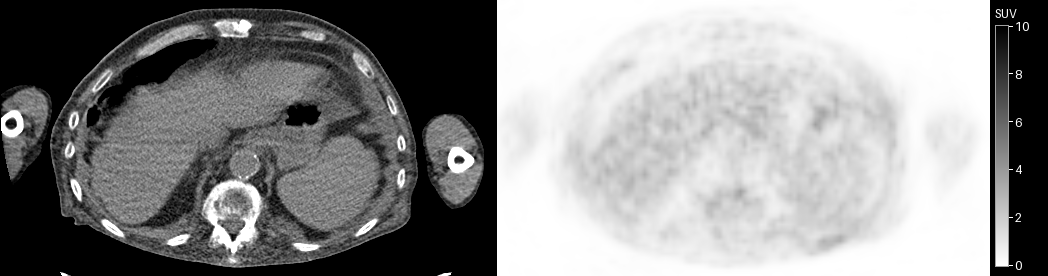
18F-FDG PET/CT, axial slice; CT on the left, PET in inverted gray scale on the right.
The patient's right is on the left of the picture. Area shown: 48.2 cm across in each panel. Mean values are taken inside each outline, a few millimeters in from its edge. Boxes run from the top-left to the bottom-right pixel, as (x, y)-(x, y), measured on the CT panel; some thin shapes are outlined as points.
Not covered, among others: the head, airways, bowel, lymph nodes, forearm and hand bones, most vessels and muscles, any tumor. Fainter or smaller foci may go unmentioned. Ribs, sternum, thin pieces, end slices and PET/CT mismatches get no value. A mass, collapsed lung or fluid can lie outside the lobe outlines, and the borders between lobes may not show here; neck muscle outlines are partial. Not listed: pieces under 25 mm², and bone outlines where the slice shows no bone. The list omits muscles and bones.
Level of the lung bases and upper abdomen.
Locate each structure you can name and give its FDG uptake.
The liver is at (92, 79)-(277, 223), mean SUV 2.0. Lower lobe of the right lung: (104, 85)-(130, 101) and (87, 108)-(99, 122). The middle lobe of the right lung is at (129, 41)-(213, 84), mean SUV 0.5. Spleen, (278, 136)-(376, 229), mean SUV 1.8. The stomach with its contents is at (268, 104)-(325, 166), mean SUV 1.5. The right ventricle is at (257, 64)-(316, 89). The aorta is at (229, 148)-(260, 178), mean SUV 1.4. IVC, (195, 125)-(223, 149), mean SUV 2.0.